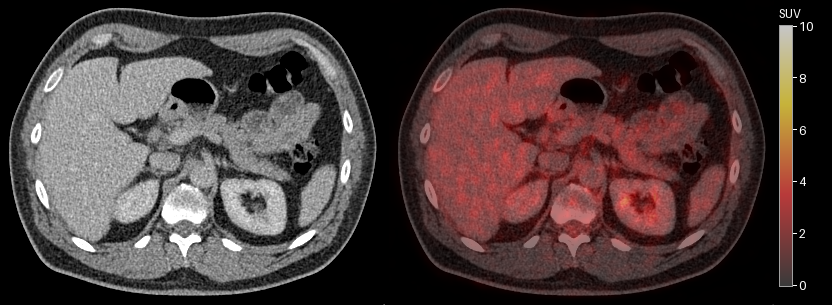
FDG PET/CT, axial view; CT on the left, PET fused with CT on the right.
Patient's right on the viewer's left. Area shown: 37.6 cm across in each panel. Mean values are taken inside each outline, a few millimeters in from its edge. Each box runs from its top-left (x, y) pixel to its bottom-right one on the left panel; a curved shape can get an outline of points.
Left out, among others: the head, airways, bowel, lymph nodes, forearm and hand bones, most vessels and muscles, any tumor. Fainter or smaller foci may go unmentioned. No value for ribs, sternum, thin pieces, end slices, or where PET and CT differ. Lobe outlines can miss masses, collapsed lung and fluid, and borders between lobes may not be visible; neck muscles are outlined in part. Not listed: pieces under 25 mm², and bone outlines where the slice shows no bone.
Abdomen.
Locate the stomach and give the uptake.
At (161, 77) to (218, 116); SUVmean 0.7.
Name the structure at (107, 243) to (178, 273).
Right deep back muscles, SUVmean 0.7.
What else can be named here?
Right kidney: (113, 180) to (158, 222); SUVmean 2.2
Aorta: (189, 165) to (215, 187); SUVmean 1.7
Spleen: (298, 165) to (335, 227); SUVmean 1.7
Right adrenal gland: (143, 168) to (165, 176)
Inferior vena cava: (149, 153) to (178, 170); SUVmean 1.5
Left adrenal gland: (221, 159) to (240, 170)
Left kidney: (221, 179) to (285, 235); SUVmean 2.4
Left ribs: (344, 111) to (351, 132) and (341, 160) to (349, 182) and (289, 231) to (312, 249) and (222, 239) to (238, 249)
Portal and splenic vein: (164, 128) to (197, 144) and (199, 131) to (222, 144); SUVmean 1.6
Vertebra: (163, 202) to (206, 222) and (170, 234) to (200, 255)
Left deep back muscles: (190, 242) to (265, 278); SUVmean 0.7
Liver: (39, 57) to (212, 241); SUVmean 2.1
Right ribs: (44, 70) to (61, 92) and (32, 123) to (40, 142) and (36, 182) to (48, 207) and (135, 236) to (149, 247) and (73, 239) to (94, 252)
Pancreas: outline (210, 114) (220, 114) (235, 123) (258, 159) (269, 160) (291, 178) (270, 178) (241, 169) (230, 158) (220, 133) (178, 127) (186, 117) (205, 119); SUVmean 2.1
Increased uptake in or close to the left kidney lies at (232, 197) to (240, 204); peak SUV 4.6 in this picture.